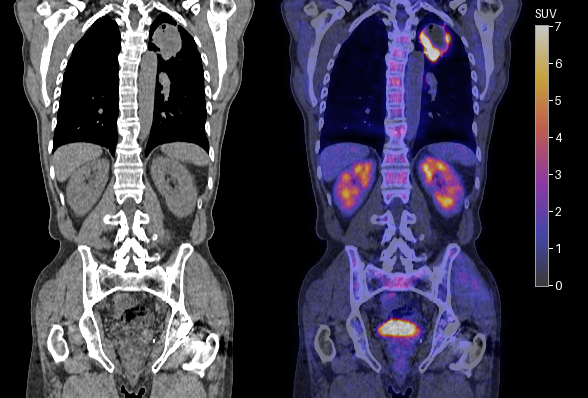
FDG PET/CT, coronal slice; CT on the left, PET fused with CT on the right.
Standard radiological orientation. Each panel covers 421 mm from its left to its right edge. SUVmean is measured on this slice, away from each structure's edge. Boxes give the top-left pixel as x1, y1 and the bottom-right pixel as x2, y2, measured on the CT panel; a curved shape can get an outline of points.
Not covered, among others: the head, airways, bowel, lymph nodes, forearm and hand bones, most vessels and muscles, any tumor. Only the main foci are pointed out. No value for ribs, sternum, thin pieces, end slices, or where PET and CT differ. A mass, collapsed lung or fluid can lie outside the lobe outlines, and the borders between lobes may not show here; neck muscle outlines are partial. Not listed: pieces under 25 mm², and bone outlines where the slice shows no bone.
The plane lies in the back part of the trunk.
[{"structure": "urinary bladder", "location": "x1=131 y1=330 x2=150 y2=337 and x1=113 y1=329 x2=123 y2=335", "uptake": "peak above SUV 7, the top of the scale"}, {"structure": "left kidney", "location": "x1=151 y1=156 x2=196 y2=215", "uptake": "SUVmean 3.6"}, {"structure": "right kidney", "location": "x1=66 y1=158 x2=108 y2=213", "uptake": "SUVmean 3.4"}, {"structure": "liver", "location": "x1=52 y1=143 x2=102 y2=181", "uptake": "SUVmean 1.4"}, {"structure": "left lower lobe", "location": "x1=145 y1=75 x2=208 y2=153 and x1=158 y1=69 x2=161 y2=72", "uptake": "SUVmean 0.5"}, {"structure": "right lower lobe", "location": "x1=52 y1=66 x2=117 y2=153", "uptake": "SUVmean 0.6"}, {"structure": "left upper lobe", "location": "x1=158 y1=26 x2=203 y2=87 and outline 162,13 167,15 174,23 159,23 150,33 151,24 and x1=148 y1=43 x2=154 y2=50", "uptake": "SUVmean 0.4"}, {"structure": "right upper lobe", "location": "x1=61 y1=17 x2=119 y2=95", "uptake": "SUVmean 0.4"}, {"structure": "spleen", "location": "x1=160 y1=143 x2=208 y2=164", "uptake": "SUVmean 1.4"}, {"structure": "aorta", "location": "x1=138 y1=51 x2=157 y2=140", "uptake": "SUVmean 0.9"}, {"structure": "pulmonary artery", "location": "x1=160 y1=75 x2=169 y2=91"}, {"structure": "right deep back muscles", "location": "x1=113 y1=0 x2=120 y2=1"}, {"structure": "left gluteus maximus", "location": "x1=211 y1=389 x2=213 y2=393"}, {"structure": "right gluteus maximus", "location": "x1=38 y1=280 x2=51 y2=320", "uptake": "SUVmean 0.6"}, {"structure": "left gluteus medius", "location": "x1=185 y1=253 x2=225 y2=329", "uptake": "SUVmean 1.2"}, {"structure": "right gluteus medius", "location": "x1=46 y1=250 x2=80 y2=326", "uptake": "SUVmean 0.5"}, {"structure": "left gluteus minimus", "location": "x1=189 y1=308 x2=198 y2=318"}, {"structure": "left psoas", "location": "x1=145 y1=180 x2=161 y2=230", "uptake": "SUVmean 0.5"}, {"structure": "left iliacus", "location": "x1=169 y1=255 x2=174 y2=264"}, {"structure": "right psoas", "location": "x1=96 y1=180 x2=112 y2=215", "uptake": "SUVmean 0.5"}, {"structure": "left hip bone", "location": "outline 186,242 192,246 192,252 184,263 181,290 183,307 192,324 184,341 167,355 157,371 153,373 151,364 153,360 158,359 164,352 165,334 167,333 172,313 172,308 165,297 167,296 168,282 167,267 174,266 179,250 182,244", "uptake": "SUVmean 1.2"}, {"structure": "right ilium, acetabulum and ischium", "location": "outline 80,244 88,248 93,262 96,263 94,281 97,301 92,304 91,313 98,330 100,348 114,366 112,371 108,371 98,359 90,356 87,342 79,329 79,319 84,313 83,263 78,249", "uptake": "SUVmean 1.2"}, {"structure": "sacrum", "location": "x1=95 y1=265 x2=166 y2=297", "uptake": "SUVmean 1.6"}, {"structure": "left clavicle", "location": "x1=182 y1=0 x2=197 y2=8"}, {"structure": "right clavicle", "location": "x1=68 y1=0 x2=84 y2=10", "uptake": "SUVmean 0.6"}, {"structure": "left femur", "location": "x1=183 y1=334 x2=217 y2=376", "uptake": "SUVmean 0.3"}, {"structure": "right femur", "location": "x1=48 y1=325 x2=67 y2=361", "uptake": "SUVmean 0.2"}, {"structure": "left humerus", "location": "x1=210 y1=0 x2=235 y2=20", "uptake": "SUVmean 0.3"}, {"structure": "right humerus", "location": "x1=37 y1=0 x2=51 y2=20", "uptake": "SUVmean 0.2"}, {"structure": "left scapula", "location": "x1=207 y1=9 x2=225 y2=98 and x1=191 y1=2 x2=199 y2=14", "uptake": "SUVmean 0.8"}, {"structure": "right scapula", "location": "outline 70,6 76,8 77,12 72,20 67,20 61,26 53,39 50,49 44,81 49,101 46,106 41,91 40,72 41,56 48,40 48,30 44,21 55,9 69,8", "uptake": "SUVmean 0.7"}, {"structure": "vertebrae (parts of 17 levels)", "location": "x1=123 y1=0 x2=143 y2=7 and x1=138 y1=2 x2=153 y2=14 and x1=110 y1=4 x2=128 y2=16 and x1=122 y1=15 x2=145 y2=33 and x1=125 y1=34 x2=144 y2=46 and x1=121 y1=47 x2=142 y2=61 and x1=120 y1=60 x2=137 y2=74 and x1=118 y1=75 x2=136 y2=89 and x1=118 y1=90 x2=135 y2=104 and x1=120 y1=105 x2=137 y2=121 and x1=118 y1=120 x2=138 y2=132 and x1=118 y1=131 x2=137 y2=147 and x1=115 y1=148 x2=141 y2=164 and x1=113 y1=169 x2=144 y2=187 and x1=115 y1=190 x2=142 y2=202 and x1=103 y1=210 x2=127 y2=237 and x1=132 y1=210 x2=147 y2=237 and x1=141 y1=227 x2=156 y2=243 and x1=113 y1=229 x2=120 y2=245 and x1=120 y1=238 x2=141 y2=256 and x1=112 y1=250 x2=128 y2=266 and x1=134 y1=250 x2=159 y2=266", "uptake": "SUVmean 2.1"}, {"structure": "right ribs", "location": "outline 106,6 109,6 110,8 108,12 102,16 98,16 87,26 84,31 82,31 84,24 and x1=116 y1=19 x2=122 y2=23 and x1=121 y1=32 x2=124 y2=38 and x1=121 y1=43 x2=123 y2=48 and x1=67 y1=45 x2=72 y2=55 and x1=60 y1=60 x2=66 y2=70 and x1=56 y1=75 x2=61 y2=83 and x1=54 y1=88 x2=59 y2=98 and x1=52 y1=101 x2=58 y2=114 and x1=52 y1=118 x2=55 y2=129 and x1=48 y1=141 x2=51 y2=153 and x1=50 y1=167 x2=53 y2=177 and x1=60 y1=193 x2=63 y2=204"}, {"structure": "left ribs", "location": "outline 157,2 171,13 177,13 178,15 180,15 185,25 176,20 175,17 166,10 161,10 160,8 155,7 155,4 and x1=146 y1=17 x2=150 y2=23 and x1=145 y1=30 x2=147 y2=38 and x1=193 y1=38 x2=200 y2=46 and x1=201 y1=54 x2=206 y2=65 and x1=204 y1=71 x2=208 y2=82 and x1=205 y1=86 x2=210 y2=98 and x1=207 y1=103 x2=210 y2=114 and x1=206 y1=124 x2=208 y2=134 and x1=209 y1=148 x2=213 y2=160 and x1=209 y1=178 x2=211 y2=189 and x1=198 y1=199 x2=201 y2=207"}]
On PET there is increased uptake at x1=111 y1=319 x2=150 y2=335, in or next to the urinary bladder (peak above SUV 7, the top of the scale). On PET there is increased uptake at x1=155 y1=160 x2=179 y2=181, x1=169 y1=193 x2=185 y2=207 and x1=182 y1=188 x2=186 y2=192, in or next to the left kidney (highest among them: peak above SUV 7, the top of the scale). On PET there is increased uptake at x1=73 y1=188 x2=89 y2=206, x1=76 y1=175 x2=81 y2=179 and x1=87 y1=163 x2=102 y2=185, in or next to the right kidney (highest among them: peak SUV 6.2 in this picture).
Increased uptake in the chest, left of the midline, next to the left upper lobe covers x1=151 y1=24 x2=184 y2=63 (peak above SUV 7, the top of the scale).